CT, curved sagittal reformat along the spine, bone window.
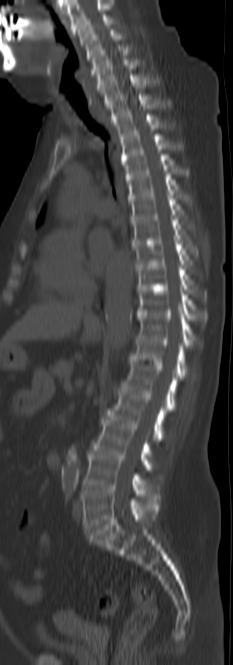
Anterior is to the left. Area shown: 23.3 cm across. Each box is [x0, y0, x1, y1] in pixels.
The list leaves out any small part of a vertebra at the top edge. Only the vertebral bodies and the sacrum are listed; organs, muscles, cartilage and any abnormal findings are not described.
Vertebral levels from the top down:
- C2: [66, 0, 86, 34] (only partly shown)
- C3: [78, 24, 93, 40]
- C4: [87, 39, 100, 54]
- C5: [92, 54, 108, 69]
- C6: [97, 68, 113, 84]
- C7: [101, 83, 120, 100]
- T1: [111, 100, 127, 114]
- T2: [116, 119, 135, 134]
- T3: [122, 140, 142, 154]
- T4: [125, 155, 148, 174]
- T5: [129, 178, 152, 199]
- T6: [132, 200, 156, 219]
- T7: [133, 220, 159, 239]
- T8: [137, 245, 163, 264]
- T9: [138, 270, 166, 289]
- T10: [142, 290, 169, 314]
- T11: [139, 320, 167, 339]
- T12: [136, 340, 163, 364]
- L1: [124, 365, 157, 394]
- L2: [111, 395, 147, 424]
- L3: [97, 424, 131, 454]
- L4: [85, 455, 121, 486]
- L5: [83, 490, 114, 519]
- Sacrum and coccyx: [90, 520, 188, 639]